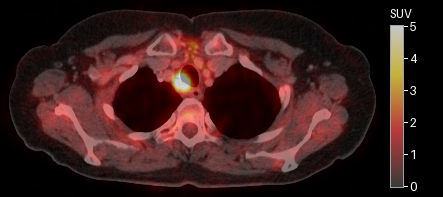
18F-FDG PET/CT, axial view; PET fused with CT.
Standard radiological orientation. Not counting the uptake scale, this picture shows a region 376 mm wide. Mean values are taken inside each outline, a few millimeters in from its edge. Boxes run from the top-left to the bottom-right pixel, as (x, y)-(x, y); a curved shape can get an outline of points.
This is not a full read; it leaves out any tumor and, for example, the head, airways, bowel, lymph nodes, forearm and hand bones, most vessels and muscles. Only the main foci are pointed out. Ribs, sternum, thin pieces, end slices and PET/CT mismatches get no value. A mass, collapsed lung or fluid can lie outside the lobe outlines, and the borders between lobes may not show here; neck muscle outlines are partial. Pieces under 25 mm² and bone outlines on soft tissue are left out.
The slice passes through the chest.
Left upper lobe (202, 66)-(278, 137): SUVmean about 0.4. Right upper lobe (115, 69)-(180, 131): SUVmean about 0.5. Left thyroid lobe at (194, 57)-(203, 68). The left deep back muscles are at (193, 143)-(223, 162), SUVmean about 0.6. Right deep back muscles (155, 140)-(184, 159): SUVmean about 0.7. Left clavicle, (204, 34)-(232, 54), SUVmean about 1.3. Right clavicle (146, 35)-(175, 55): SUVmean about 0.9. Left scapula, outline (321, 109) (330, 114) (314, 126) (309, 138) (296, 152) (295, 168) (283, 171) (280, 159) (259, 155) (261, 151) (272, 153) (297, 144) (304, 137) (313, 115), SUVmean about 0.7. Right scapula outline (59, 104) (72, 109) (89, 135) (119, 142) (123, 147) (98, 143) (94, 153) (99, 163) (87, 161) (85, 144) (73, 122) (66, 115) (55, 112): SUVmean about 1.1. Vertebrae (parts of two levels): (176, 98)-(201, 109) and outline (201, 110) (204, 129) (221, 143) (198, 140) (188, 146) (177, 137) (156, 142) (159, 134) (171, 130) (179, 117) (198, 114). Right ribs at (119, 66)-(137, 82) and (104, 104)-(114, 119) and (130, 130)-(155, 139). Left ribs: (241, 57)-(261, 74) and (279, 87)-(289, 109) and (206, 115)-(213, 126) and (256, 129)-(280, 142).
Focal uptake in the chest, near the midline, next to the right upper lobe, at (172, 72)-(191, 91): peak over SUV 5, where the scale ends.